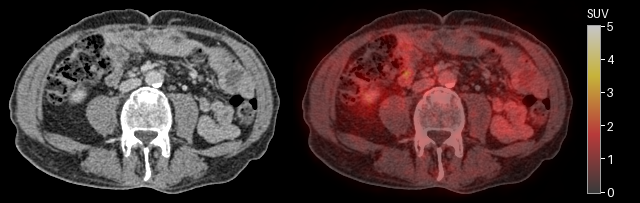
FDG PET/CT, transverse slice; CT on the left, PET fused with CT on the right.
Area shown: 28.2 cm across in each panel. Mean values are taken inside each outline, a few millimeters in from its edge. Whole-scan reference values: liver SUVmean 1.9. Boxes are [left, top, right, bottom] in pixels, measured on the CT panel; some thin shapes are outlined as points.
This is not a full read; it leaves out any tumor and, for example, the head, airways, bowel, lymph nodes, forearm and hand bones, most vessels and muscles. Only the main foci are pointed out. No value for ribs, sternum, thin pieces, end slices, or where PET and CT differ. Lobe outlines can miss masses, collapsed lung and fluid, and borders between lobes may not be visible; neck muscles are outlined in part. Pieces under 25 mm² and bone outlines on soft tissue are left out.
The slice passes through the abdomen.
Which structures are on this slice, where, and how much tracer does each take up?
Right kidney at [71, 90, 84, 101]. Aorta [145, 70, 163, 86]: SUVmean 1.4, below the liver. The inferior vena cava is at [119, 79, 140, 92]. The left deep back muscles are at [153, 150, 203, 184], SUVmean 0.7. The right deep back muscles are at [84, 150, 143, 184], SUVmean 0.7. The left psoas is at [171, 94, 195, 137], SUVmean 0.8. Right psoas [87, 96, 117, 133]: SUVmean 1.0. Vertebra, [119, 87, 170, 157] and [144, 147, 149, 180], SUVmean 0.9.